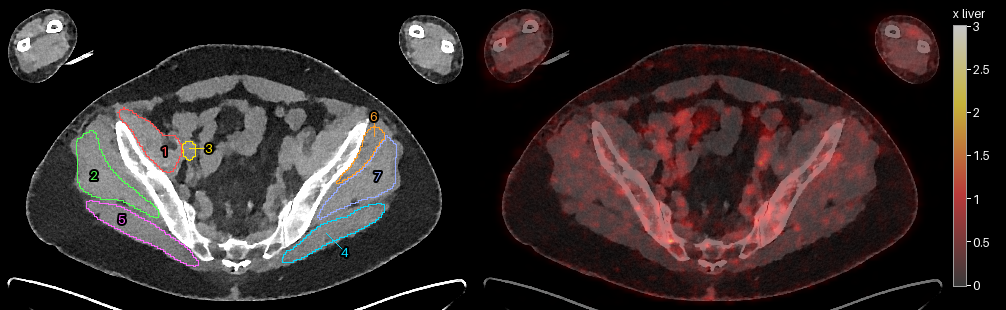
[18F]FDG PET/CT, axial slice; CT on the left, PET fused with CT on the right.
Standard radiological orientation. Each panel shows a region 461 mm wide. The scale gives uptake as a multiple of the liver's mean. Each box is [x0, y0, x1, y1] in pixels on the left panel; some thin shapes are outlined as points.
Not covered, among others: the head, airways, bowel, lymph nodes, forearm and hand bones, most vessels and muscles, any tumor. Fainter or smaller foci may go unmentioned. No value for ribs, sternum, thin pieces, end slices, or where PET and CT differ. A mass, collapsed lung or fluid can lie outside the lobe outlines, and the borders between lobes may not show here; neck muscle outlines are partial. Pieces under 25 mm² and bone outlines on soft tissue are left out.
Pelvis.
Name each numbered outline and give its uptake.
1: right iliopsoas, mean uptake 0.2 times the liver's
2: right gluteus medius, mean uptake 0.3 times the liver's
3: right external iliac vein
4: left gluteus maximus, mean uptake 0.3 times the liver's
5: right gluteus maximus, mean uptake 0.2 times the liver's
6: left gluteus minimus, mean uptake 0.5 times the liver's
7: left gluteus medius, mean uptake 0.3 times the liver's
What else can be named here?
Left external iliac artery: [282, 135, 292, 147]
Right external iliac artery: [180, 133, 189, 139]
Left external iliac vein: [279, 148, 292, 169]
Right gluteus minimus: outline 100,123 107,123 110,127 119,156 144,189 137,188 109,165 97,137; mean uptake 0.4 times the liver's
Left iliopsoas: [286, 110, 361, 174]; mean uptake 0.2 times the liver's
Left ilium: outline 360,123 365,123 365,128 351,164 326,188 303,234 291,244 284,244 284,223 304,182 335,153 350,129; mean uptake 0.6 times the liver's
Right ilium: outline 117,122 128,126 137,145 170,180 187,218 190,234 187,244 169,230 152,195 126,165 118,148; mean uptake 0.5 times the liver's
Sacrum: [221, 242, 253, 271] and outline 287,205 289,210 283,223 283,248 269,259 264,259 263,255 269,240 277,233 281,214 and outline 184,205 187,205 188,207 191,209 191,214 190,215 190,217 188,218 188,219 190,220 191,227 193,228 194,229 194,231 196,232 196,233 199,235 201,238 202,238 203,245 205,246 205,248 207,249 208,253 210,254 212,257 213,257 213,259 211,259 210,260 201,260 200,258 198,257 193,251 192,251 192,249 189,247 189,240 191,239 191,231 189,230 188,212 186,211 186,209 184,208; mean uptake 0.5 times the liver's